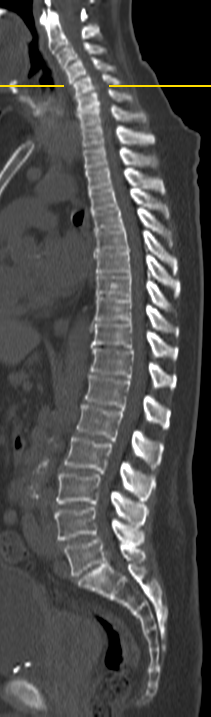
The yellow line on this side view shows where the following axial slice lies.
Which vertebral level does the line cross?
The line runs through the body of C5.
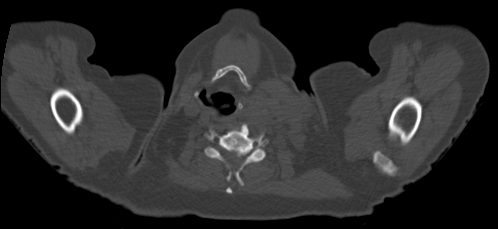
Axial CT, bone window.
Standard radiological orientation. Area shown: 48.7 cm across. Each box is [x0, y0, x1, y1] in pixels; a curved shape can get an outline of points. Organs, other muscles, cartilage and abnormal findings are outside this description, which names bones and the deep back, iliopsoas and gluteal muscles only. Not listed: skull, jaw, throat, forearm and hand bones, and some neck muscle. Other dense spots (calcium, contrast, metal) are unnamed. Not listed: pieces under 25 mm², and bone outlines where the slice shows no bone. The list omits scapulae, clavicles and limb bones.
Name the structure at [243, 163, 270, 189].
Left deep back muscles (part).
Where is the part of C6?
At [204, 147, 217, 154] and [252, 148, 264, 157].
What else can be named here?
Right deep back muscles (part): [194, 160, 222, 184]
C5 vertebra: [204, 125, 268, 154] and [235, 155, 264, 184] and [206, 153, 223, 160] and [227, 171, 231, 180]